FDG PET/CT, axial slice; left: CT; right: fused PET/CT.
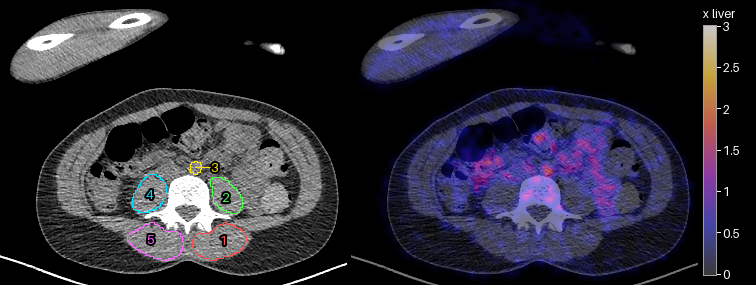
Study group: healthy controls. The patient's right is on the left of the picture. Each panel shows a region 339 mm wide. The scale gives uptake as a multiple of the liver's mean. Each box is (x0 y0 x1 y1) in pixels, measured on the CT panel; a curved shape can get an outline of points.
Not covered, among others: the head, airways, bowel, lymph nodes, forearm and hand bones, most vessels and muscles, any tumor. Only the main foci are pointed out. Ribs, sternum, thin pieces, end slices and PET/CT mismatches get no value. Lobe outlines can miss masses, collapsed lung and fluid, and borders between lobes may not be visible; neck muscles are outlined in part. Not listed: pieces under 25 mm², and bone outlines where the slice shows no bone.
Abdomen.
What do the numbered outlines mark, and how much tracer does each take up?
1: left deep back muscles, mean uptake 0.2 times the liver's
2: left psoas, mean uptake 0.2 times the liver's
3: aorta
4: right psoas, mean uptake 0.3 times the liver's
5: right deep back muscles, mean uptake 0.2 times the liver's
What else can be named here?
Vertebra: outline 183,176 202,180 208,188 209,209 229,218 213,218 209,230 200,221 193,221 186,232 180,221 167,227 160,216 146,216 166,209 170,184; mean uptake 0.8 times the liver's